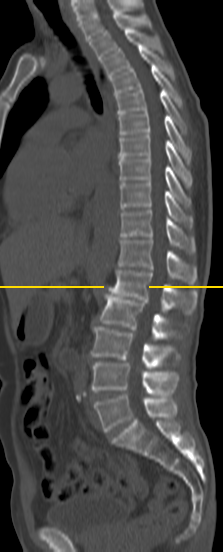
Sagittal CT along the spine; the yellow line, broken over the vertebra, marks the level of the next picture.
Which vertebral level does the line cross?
The line crosses the L1 vertebral body.
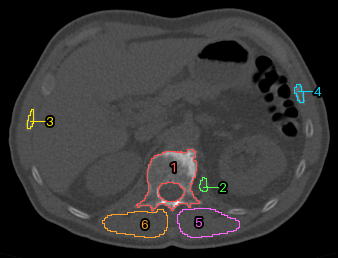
Axial CT, bone window.
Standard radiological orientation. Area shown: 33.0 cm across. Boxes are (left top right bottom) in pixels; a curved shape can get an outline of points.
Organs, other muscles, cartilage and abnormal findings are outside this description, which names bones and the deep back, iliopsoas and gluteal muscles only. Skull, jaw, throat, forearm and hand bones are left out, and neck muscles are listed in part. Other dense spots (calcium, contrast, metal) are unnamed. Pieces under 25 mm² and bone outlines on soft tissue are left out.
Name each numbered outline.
1: L1 vertebra
2: left psoas
3: right 9th rib
4: left 8th rib
5: left deep back muscles
6: right deep back muscles
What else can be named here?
Left 9th rib: (307 120 312 136)
Left 10th rib: (296 160 304 176)
Left 11th rib: (262 198 276 211)
Left 12th rib: (230 209 246 213)
Right 10th rib: (33 166 41 182)
Right 11th rib: (68 206 89 217)